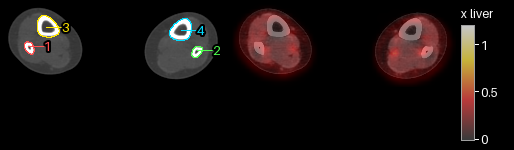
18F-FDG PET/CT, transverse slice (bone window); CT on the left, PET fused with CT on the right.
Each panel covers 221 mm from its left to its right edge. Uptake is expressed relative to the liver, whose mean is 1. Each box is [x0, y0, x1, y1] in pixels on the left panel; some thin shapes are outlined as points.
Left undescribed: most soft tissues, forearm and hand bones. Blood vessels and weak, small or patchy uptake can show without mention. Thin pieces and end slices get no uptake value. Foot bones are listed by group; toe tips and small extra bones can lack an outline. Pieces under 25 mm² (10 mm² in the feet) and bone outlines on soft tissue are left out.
The slice passes through the lower legs.
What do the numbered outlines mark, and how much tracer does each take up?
1: right fibula
2: left fibula
3: right tibia, about 0.1 x liver
4: left tibia, about 0.1 x liver